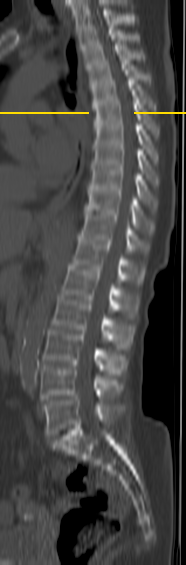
The yellow line on this side view shows where the following axial slice lies.
The line crosses the T6 vertebral body.
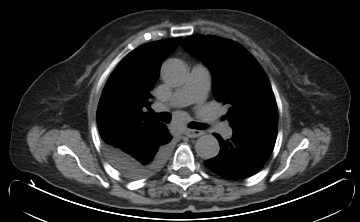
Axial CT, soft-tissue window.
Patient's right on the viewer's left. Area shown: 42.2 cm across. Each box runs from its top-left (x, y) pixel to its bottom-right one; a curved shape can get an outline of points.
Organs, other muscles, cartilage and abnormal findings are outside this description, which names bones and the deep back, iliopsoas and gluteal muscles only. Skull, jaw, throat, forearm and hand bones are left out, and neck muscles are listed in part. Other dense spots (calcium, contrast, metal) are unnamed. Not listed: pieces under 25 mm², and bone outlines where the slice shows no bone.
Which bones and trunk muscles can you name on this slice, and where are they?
| Structure | Location |
|---|---|
| T6 | (173, 145) to (194, 169) and (168, 175) to (201, 188) |
| left rib 4 | (272, 85) to (281, 112) |
| left rib 5 | (273, 133) to (281, 157) |
| left rib 6 | (246, 171) to (266, 185) |
| right rib 3 | outline (126, 48) (130, 51) (115, 64) (98, 87) (102, 75) |
| right rib 4 | (92, 127) to (99, 151) |
| right rib 5 | (105, 165) to (119, 179) |
| right rib 6 | (129, 179) to (144, 188) |
| sternum | (170, 26) to (193, 36) |
| left scapula | (271, 139) to (307, 180) |
| right scapula | outline (60, 146) (66, 146) (71, 150) (84, 169) (98, 175) (108, 185) (105, 186) (96, 176) (84, 171) (79, 166) (75, 157) (71, 154) (61, 154) (58, 151) |
| left paraspinal muscles | (189, 182) to (218, 196) |
| right paraspinal muscles | (150, 183) to (180, 196) |